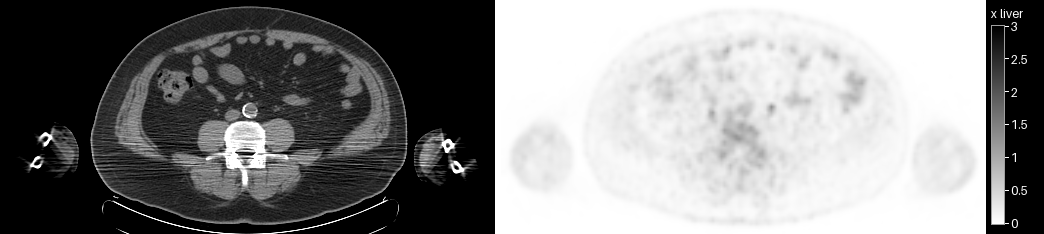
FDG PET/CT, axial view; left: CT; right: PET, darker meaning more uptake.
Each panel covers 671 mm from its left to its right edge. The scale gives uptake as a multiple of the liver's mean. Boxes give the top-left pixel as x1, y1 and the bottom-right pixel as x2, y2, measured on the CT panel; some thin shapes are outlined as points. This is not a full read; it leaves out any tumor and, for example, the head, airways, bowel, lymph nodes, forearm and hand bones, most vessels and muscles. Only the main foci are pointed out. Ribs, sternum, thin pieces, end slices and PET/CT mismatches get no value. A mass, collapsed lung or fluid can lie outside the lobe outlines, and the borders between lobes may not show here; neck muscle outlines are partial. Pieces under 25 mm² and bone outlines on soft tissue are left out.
The slice passes through the abdomen.
The aorta is at x1=243 y1=103 x2=256 y2=116, about 0.7 x liver. IVC at x1=225 y1=109 x2=239 y2=120. Left paraspinal muscles x1=251 y1=162 x2=298 y2=198: about 0.3 x liver. Right paraspinal muscles x1=192 y1=163 x2=240 y2=198: about 0.3 x liver. Left psoas muscle, x1=265 y1=119 x2=292 y2=150, about 0.3 x liver. Right psoas muscle, x1=199 y1=121 x2=225 y2=151, about 0.3 x liver. Vertebrae (parts of two levels), outline 237,122 256,123 263,130 264,150 268,154 285,155 287,158 267,156 264,166 260,167 260,161 252,156 256,152 252,148 240,147 234,151 236,157 230,160 231,167 226,166 226,159 223,155 207,159 225,150 226,130 and x1=232 y1=159 x2=246 y2=184 and x1=249 y1=160 x2=259 y2=167, about 0.8 x liver.